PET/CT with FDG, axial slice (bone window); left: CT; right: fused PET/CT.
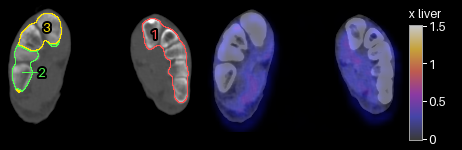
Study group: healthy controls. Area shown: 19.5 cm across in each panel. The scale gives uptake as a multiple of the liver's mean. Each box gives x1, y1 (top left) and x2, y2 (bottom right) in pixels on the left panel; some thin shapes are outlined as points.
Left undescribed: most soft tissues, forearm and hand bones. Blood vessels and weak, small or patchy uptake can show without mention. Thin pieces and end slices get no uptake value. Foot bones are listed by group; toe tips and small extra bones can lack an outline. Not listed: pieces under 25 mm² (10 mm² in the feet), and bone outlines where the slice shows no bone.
The slice passes through the ankles or feet.
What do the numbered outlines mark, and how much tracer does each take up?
1: left metatarsal bones, mean uptake 0.1 times the liver's
2: right tarsal bones
3: right metatarsal bones, mean uptake 0.1 times the liver's